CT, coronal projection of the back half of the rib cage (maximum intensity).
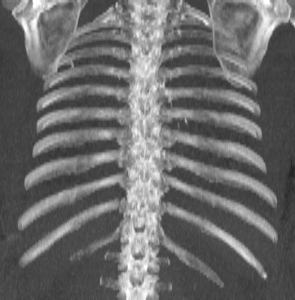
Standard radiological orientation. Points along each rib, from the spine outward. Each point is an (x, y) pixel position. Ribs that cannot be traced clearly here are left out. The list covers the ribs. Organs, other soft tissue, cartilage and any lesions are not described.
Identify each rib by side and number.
Right 1st rib: (120, 11) (98, 18)
Right 2nd rib: (119, 23) (77, 32)
Right 3rd rib: (118, 35) (76, 42)
Right 4th rib: (117, 52) (97, 51) (76, 54)
Right 5th rib: (116, 71) (95, 69) (74, 71)
Right 6th rib: (115, 91) (94, 89) (73, 92)
Right 7th rib: (115, 113) (94, 113) (73, 114)
Right 8th rib: (116, 134) (95, 134) (75, 138)
Right 9th rib: (116, 155) (95, 159) (74, 165)
Right 10th rib: (115, 179) (94, 185) (73, 195)
Right 11th rib: (114, 204) (92, 213) (69, 226)
Right 12th rib: (110, 238) (89, 249)
Left 1st rib: (178, 9) (199, 13)
Left 2nd rib: (177, 21) (198, 23)
Left 3rd rib: (176, 34) (197, 33)
Left 4th rib: (176, 51) (197, 49)
Left 5th rib: (174, 72) (195, 69) (216, 71)
Left 6th rib: (173, 93) (194, 92) (215, 94)
Left 7th rib: (173, 113) (194, 114) (215, 118)
Left 8th rib: (174, 136) (195, 141) (216, 147)
Left 9th rib: (175, 159) (195, 167) (216, 175)
Left 10th rib: (174, 182) (194, 191) (214, 200)
Left 11th rib: (171, 209) (191, 218) (211, 229)
Left 12th rib: (168, 244) (188, 258) (208, 272)